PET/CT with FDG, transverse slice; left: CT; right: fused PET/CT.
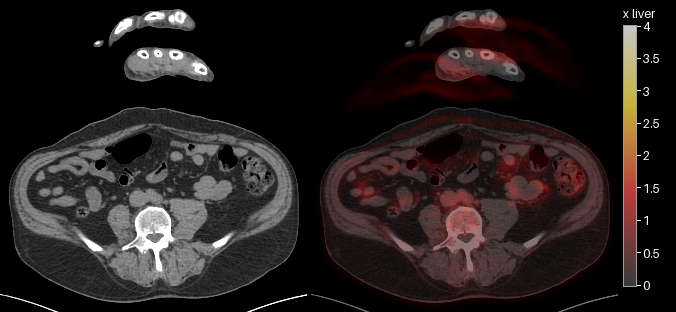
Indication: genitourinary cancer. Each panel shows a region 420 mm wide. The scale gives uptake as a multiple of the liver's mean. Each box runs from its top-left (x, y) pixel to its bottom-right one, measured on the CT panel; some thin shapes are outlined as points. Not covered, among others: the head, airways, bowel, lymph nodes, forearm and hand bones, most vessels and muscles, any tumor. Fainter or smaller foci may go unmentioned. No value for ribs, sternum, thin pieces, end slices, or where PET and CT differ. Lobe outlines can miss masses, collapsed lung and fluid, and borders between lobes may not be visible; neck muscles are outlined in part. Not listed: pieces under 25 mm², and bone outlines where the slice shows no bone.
Lower abdomen, at the iliac crests.
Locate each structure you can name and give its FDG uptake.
| Structure | Location | Uptake |
|---|---|---|
| left common iliac artery | (154, 193) to (161, 202) | - |
| right common iliac artery | (147, 190) to (153, 197) | - |
| IVC | (130, 191) to (146, 206) | about 0.7 x liver |
| left paraspinal muscles | (163, 245) to (203, 282) | about 0.2 x liver |
| right paraspinal muscles | (111, 252) to (155, 283) | about 0.3 x liver |
| left psoas muscle | (170, 200) to (204, 236) | about 0.2 x liver |
| right psoas muscle | (110, 206) to (132, 238) | about 0.3 x liver |
| left iliac bone | (214, 236) to (229, 247) | - |
| right iliac bone | (82, 237) to (101, 250) | - |
| vertebra | (122, 207) to (174, 269) | about 0.7 x liver |